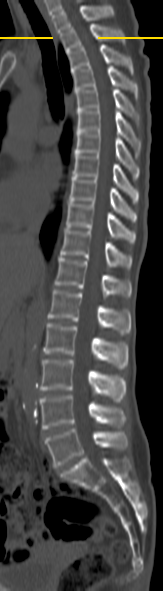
Sagittal CT along the spine; the yellow line, broken over the vertebra, marks the level of the next picture.
The slice is at T2.
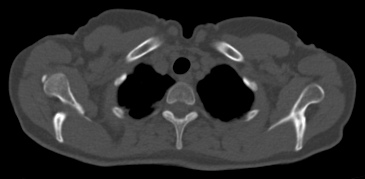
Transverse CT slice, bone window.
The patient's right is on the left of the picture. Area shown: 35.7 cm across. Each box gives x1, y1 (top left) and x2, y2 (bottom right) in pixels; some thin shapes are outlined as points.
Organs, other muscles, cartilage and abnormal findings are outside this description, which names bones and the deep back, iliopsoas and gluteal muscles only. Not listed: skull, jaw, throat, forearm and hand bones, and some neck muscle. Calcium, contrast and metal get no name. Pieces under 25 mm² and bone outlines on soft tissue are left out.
Labeled structures:
- T2: x1=166 y1=83 x2=194 y2=103 and outline 165,111 171,112 177,118 185,117 189,112 196,114 196,117 189,120 182,129 181,148 175,145 177,132 174,124 163,116
- Left rib 1: x1=243 y1=77 x2=256 y2=90
- Left rib 2: x1=245 y1=109 x2=258 y2=120
- Right rib 1: x1=114 y1=74 x2=125 y2=85
- Right rib 2: x1=112 y1=108 x2=124 y2=117
- Left clavicle: x1=214 y1=41 x2=244 y2=62
- Right clavicle: x1=125 y1=37 x2=161 y2=62
- Left scapula: outline 309,84 319,85 324,95 319,102 311,103 305,109 306,128 302,145 296,150 293,127 289,123 273,126
- Right scapula: x1=42 y1=73 x2=84 y2=142
- Left paraspinal muscles: x1=185 y1=123 x2=213 y2=147
- Right paraspinal muscles: x1=145 y1=121 x2=173 y2=144